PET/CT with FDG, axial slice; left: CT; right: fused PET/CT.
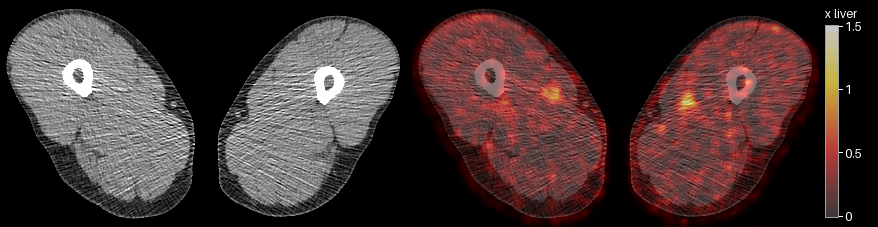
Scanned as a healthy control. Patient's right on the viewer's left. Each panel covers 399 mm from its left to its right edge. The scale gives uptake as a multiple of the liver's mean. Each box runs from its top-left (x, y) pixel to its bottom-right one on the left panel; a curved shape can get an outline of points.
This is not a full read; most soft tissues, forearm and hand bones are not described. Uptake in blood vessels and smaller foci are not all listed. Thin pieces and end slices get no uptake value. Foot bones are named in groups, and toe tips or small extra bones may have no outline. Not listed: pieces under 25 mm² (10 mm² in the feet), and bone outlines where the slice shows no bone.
The slice passes through the thighs.
Outlined structures:
- Left femur: (314, 66) to (344, 104); mean uptake 0.3 times the liver's
- Right femur: (62, 59) to (93, 97); mean uptake 0.2 times the liver's
There is a focus of increased uptake in the left thigh (peak uptake 1.4 times the liver's mean), at (269, 93) to (282, 106). Blood vessels and other physiologic uptake can look like this, as can disease.